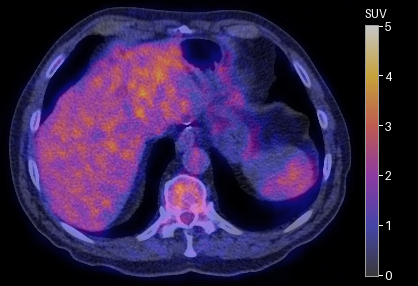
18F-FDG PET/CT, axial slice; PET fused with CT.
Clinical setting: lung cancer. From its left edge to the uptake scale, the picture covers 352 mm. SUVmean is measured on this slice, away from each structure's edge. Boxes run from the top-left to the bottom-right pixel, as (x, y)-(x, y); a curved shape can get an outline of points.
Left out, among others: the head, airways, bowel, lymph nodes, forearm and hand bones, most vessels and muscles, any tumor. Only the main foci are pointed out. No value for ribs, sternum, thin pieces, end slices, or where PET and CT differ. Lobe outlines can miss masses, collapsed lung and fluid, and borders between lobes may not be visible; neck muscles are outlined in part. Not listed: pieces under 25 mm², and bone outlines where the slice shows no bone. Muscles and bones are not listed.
Lower chest and upper abdomen.
Liver (38, 38)-(203, 229): SUVmean 2.3. The left lower lobe is at outline (213, 153) (225, 164) (235, 188) (256, 203) (288, 203) (303, 197) (320, 180) (316, 197) (299, 213) (277, 225) (262, 229) (241, 226) (233, 222) (220, 206) and outline (293, 73) (299, 78) (316, 113) (323, 157) (312, 136) (313, 121) (309, 113) (286, 99) (273, 97) (273, 84), SUVmean 0.2, well below the liver. Right lower lobe, outline (163, 140) (171, 141) (174, 154) (160, 175) (151, 219) (142, 228) (125, 236) (99, 234) (122, 226) (141, 208) (146, 199) (150, 161) and (43, 107)-(49, 117), SUVmean 0.1, well below the liver. Right middle lobe outline (89, 36) (97, 36) (98, 40) (89, 47) (82, 71) (58, 93) (47, 109) (44, 100) (53, 75) (69, 59) (76, 46): SUVmean 0.2, well below the liver. The left upper lobe is at (277, 49)-(292, 79). The spleen is at (243, 146)-(312, 200), SUVmean 1.6, below the liver. The stomach is at (180, 36)-(225, 97) and (218, 106)-(251, 162), SUVmean 0.8, well below the liver. The aorta is at (181, 147)-(209, 172), SUVmean 1.7, below the liver. The inferior vena cava is at (146, 124)-(166, 139).